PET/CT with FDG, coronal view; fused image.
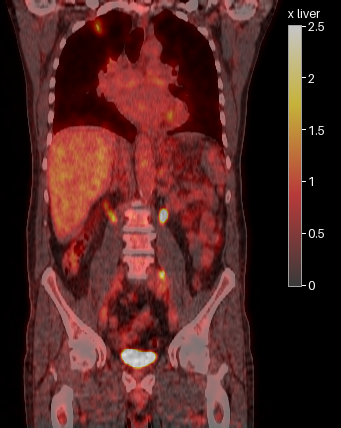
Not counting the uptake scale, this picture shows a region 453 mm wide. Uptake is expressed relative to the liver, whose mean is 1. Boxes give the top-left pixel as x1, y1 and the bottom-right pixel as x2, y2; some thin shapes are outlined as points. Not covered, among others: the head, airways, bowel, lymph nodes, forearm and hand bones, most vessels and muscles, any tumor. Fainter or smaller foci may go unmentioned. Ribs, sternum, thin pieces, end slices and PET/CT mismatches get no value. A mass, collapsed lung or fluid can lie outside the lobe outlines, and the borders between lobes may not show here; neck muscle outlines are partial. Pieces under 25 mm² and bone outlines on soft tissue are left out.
The plane lies in the middle of the trunk.
[{"structure": "left adrenal gland", "location": "x1=161 y1=159 x2=171 y2=183"}, {"structure": "right adrenal gland", "location": "x1=113 y1=162 x2=122 y2=177"}, {"structure": "urinary bladder", "location": "x1=120 y1=353 x2=156 y2=368", "uptake": "peak above 2.5 times the liver's mean, the top of the scale"}, {"structure": "liver", "location": "x1=47 y1=125 x2=120 y2=243", "uptake": "mean uptake on this slice 1.1 times the whole liver's mean"}, {"structure": "left lower lobe", "location": "x1=167 y1=116 x2=222 y2=143", "uptake": "mean uptake 0.3 times the liver's"}, {"structure": "right lower lobe", "location": "x1=53 y1=103 x2=135 y2=140", "uptake": "mean uptake 0.4 times the liver's"}, {"structure": "right middle lobe", "location": "x1=54 y1=81 x2=110 y2=115", "uptake": "mean uptake 0.3 times the liver's"}, {"structure": "left upper lobe", "location": "x1=154 y1=12 x2=219 y2=115", "uptake": "mean uptake 0.3 times the liver's"}, {"structure": "right upper lobe", "location": "x1=56 y1=9 x2=130 y2=86", "uptake": "mean uptake 0.2 times the liver's"}, {"structure": "spleen", "location": "x1=200 y1=141 x2=226 y2=183 and x1=177 y1=134 x2=203 y2=143", "uptake": "mean uptake 0.6 times the liver's"}, {"structure": "myocardium", "location": "x1=167 y1=112 x2=184 y2=124"}, {"structure": "left atrium", "location": "x1=120 y1=84 x2=164 y2=121", "uptake": "mean uptake 0.8 times the liver's"}, {"structure": "aorta", "location": "x1=135 y1=134 x2=153 y2=199 and x1=143 y1=41 x2=162 y2=55", "uptake": "mean uptake 0.8 times the liver's"}, {"structure": "left iliac artery", "location": "x1=155 y1=269 x2=164 y2=286"}, {"structure": "right iliac artery", "location": "x1=100 y1=306 x2=106 y2=315 and x1=109 y1=287 x2=115 y2=296"}, {"structure": "left iliac vein", "location": "x1=145 y1=269 x2=160 y2=290 and x1=169 y1=303 x2=176 y2=330"}, {"structure": "right iliac vein", "location": "x1=113 y1=266 x2=123 y2=286"}, {"structure": "right external iliac vein", "location": "x1=99 y1=316 x2=106 y2=327"}, {"structure": "pulmonary artery", "location": "x1=106 y1=69 x2=141 y2=90 and x1=147 y1=62 x2=163 y2=74", "uptake": "mean uptake 0.8 times the liver's"}, {"structure": "left gluteus medius", "location": "x1=224 y1=291 x2=240 y2=358", "uptake": "mean uptake 0.3 times the liver's"}, {"structure": "right gluteus medius", "location": "x1=33 y1=291 x2=49 y2=365", "uptake": "mean uptake 0.3 times the liver's"}, {"structure": "left gluteus minimus", "location": "x1=212 y1=303 x2=226 y2=352", "uptake": "mean uptake 0.3 times the liver's"}, {"structure": "right gluteus minimus", "location": "x1=47 y1=297 x2=62 y2=355", "uptake": "mean uptake 0.3 times the liver's"}, {"structure": "left iliopsoas", "location": "outline 155,219 160,219 164,227 167,228 173,243 182,256 184,283 191,300 194,299 196,294 208,291 216,278 218,281 215,293 209,302 203,306 201,311 197,312 193,321 185,324 184,327 181,327 177,321 172,300 163,283 163,275 161,274 157,255 and x1=202 y1=384 x2=206 y2=393", "uptake": "mean uptake 0.3 times the liver's away from the focus"}, {"structure": "right iliopsoas", "location": "outline 113,216 116,216 118,222 121,244 118,261 108,287 108,293 99,306 94,327 90,330 78,318 76,312 72,311 70,306 67,305 60,293 59,284 62,284 67,293 75,297 76,300 82,300 83,297 87,296 89,293 92,259 101,246 109,219 112,219 and x1=71 y1=381 x2=78 y2=393", "uptake": "mean uptake 0.3 times the liver's"}, {"structure": "left ilium and acetabulum", "location": "outline 226,269 229,269 230,274 234,275 234,286 222,297 212,312 212,318 206,334 207,343 204,343 203,346 200,343 193,343 192,346 183,349 182,352 179,352 178,349 175,353 176,365 171,365 169,347 174,337 186,325 190,325 197,318 199,312 210,302 216,293 221,275", "uptake": "mean uptake 0.4 times the liver's"}, {"structure": "left pubic bone", "location": "x1=141 y1=375 x2=154 y2=393", "uptake": "mean uptake 0.5 times the liver's"}, {"structure": "right ilium and acetabulum", "location": "outline 46,269 51,269 53,272 58,293 61,294 66,305 87,328 97,334 99,340 104,344 106,361 100,368 97,365 97,355 95,358 87,349 72,349 69,346 69,337 62,321 62,316 56,303 42,283", "uptake": "mean uptake 0.5 times the liver's"}, {"structure": "right pubic bone", "location": "x1=122 y1=372 x2=135 y2=390", "uptake": "mean uptake 0.6 times the liver's"}, {"structure": "left clavicle", "location": "x1=186 y1=0 x2=196 y2=11"}, {"structure": "right clavicle", "location": "x1=87 y1=0 x2=97 y2=8"}, {"structure": "left femur", "location": "x1=180 y1=341 x2=228 y2=427", "uptake": "mean uptake 0.3 times the liver's"}, {"structure": "right femur", "location": "x1=51 y1=384 x2=72 y2=427 and x1=70 y1=344 x2=95 y2=371 and x1=51 y1=369 x2=56 y2=377", "uptake": "mean uptake 0.5 times the liver's"}, {"structure": "left humerus", "location": "x1=225 y1=0 x2=256 y2=21", "uptake": "mean uptake 0.2 times the liver's"}, {"structure": "right humerus", "location": "x1=26 y1=0 x2=55 y2=15", "uptake": "mean uptake 0.3 times the liver's"}, {"structure": "left scapula", "location": "x1=209 y1=0 x2=216 y2=5"}, {"structure": "right scapula", "location": "x1=67 y1=0 x2=73 y2=2"}, {"structure": "vertebrae (parts of six levels)", "location": "x1=142 y1=0 x2=149 y2=2 and x1=133 y1=3 x2=149 y2=15 and x1=133 y1=203 x2=139 y2=205 and x1=123 y1=209 x2=150 y2=230 and x1=123 y1=234 x2=154 y2=252 and x1=124 y1=256 x2=152 y2=277", "uptake": "mean uptake 0.8 times the liver's"}, {"structure": "right ribs", "location": "x1=98 y1=0 x2=129 y2=15 and x1=73 y1=22 x2=83 y2=30 and x1=60 y1=41 x2=64 y2=49 and x1=54 y1=59 x2=58 y2=68 and x1=50 y1=78 x2=54 y2=86 and x1=49 y1=94 x2=53 y2=102 and x1=48 y1=112 x2=53 y2=124 and x1=47 y1=134 x2=50 y2=146 and x1=43 y1=159 x2=46 y2=168 and x1=44 y1=191 x2=47 y2=202"}, {"structure": "left ribs", "location": "x1=177 y1=12 x2=186 y2=21 and x1=198 y1=28 x2=206 y2=36 and x1=210 y1=41 x2=214 y2=49 and x1=215 y1=62 x2=220 y2=71 and x1=218 y1=78 x2=221 y2=86 and x1=219 y1=94 x2=223 y2=105 and x1=220 y1=112 x2=224 y2=124 and x1=222 y1=134 x2=226 y2=146 and x1=227 y1=156 x2=230 y2=168 and x1=226 y1=191 x2=230 y2=202"}]
There is a focus of increased uptake at the edge of the left iliopsoas (peak uptake 2.3 times the liver's mean), at x1=161 y1=272 x2=163 y2=277. There is a focus of increased uptake in the right lung field, in or next to the right upper lobe (peak uptake 1.5 times the liver's mean), at x1=97 y1=25 x2=99 y2=30.
There is also increased uptake at x1=160 y1=209 x2=167 y2=221 (peak above 2.5 times the liver's mean, the top of the scale), outside the named organs.